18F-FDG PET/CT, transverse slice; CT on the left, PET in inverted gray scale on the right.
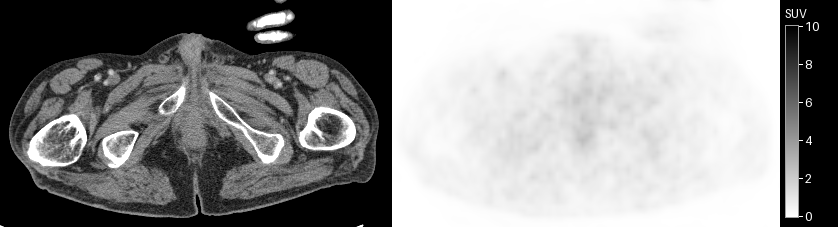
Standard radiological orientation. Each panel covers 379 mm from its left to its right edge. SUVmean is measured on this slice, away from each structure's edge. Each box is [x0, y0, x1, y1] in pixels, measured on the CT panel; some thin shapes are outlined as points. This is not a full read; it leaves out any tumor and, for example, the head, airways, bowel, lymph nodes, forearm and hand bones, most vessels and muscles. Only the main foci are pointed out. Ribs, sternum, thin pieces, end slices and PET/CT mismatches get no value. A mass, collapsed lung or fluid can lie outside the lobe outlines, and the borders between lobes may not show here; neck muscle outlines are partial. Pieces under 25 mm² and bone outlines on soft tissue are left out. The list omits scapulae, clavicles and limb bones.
Pelvic level.
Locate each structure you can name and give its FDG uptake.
Anatomy and uptake:
- Left gluteus maximus: [223, 161, 346, 199]; SUVmean about 0.7
- Right gluteus maximus: [56, 169, 172, 202]; SUVmean about 0.8
- Left iliopsoas: [299, 96, 307, 109]
- Right iliopsoas: [73, 90, 92, 115]; SUVmean about 0.7
- Left hip bone: outline 206,90 232,107 248,126 259,132 282,136 284,145 273,162 263,163 253,144 220,119; SUVmean about 1.1
- Right hip bone: [102, 130, 138, 166] and [159, 84, 185, 114]; SUVmean about 1.3